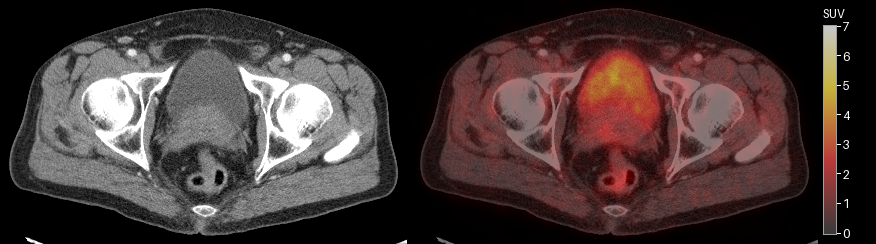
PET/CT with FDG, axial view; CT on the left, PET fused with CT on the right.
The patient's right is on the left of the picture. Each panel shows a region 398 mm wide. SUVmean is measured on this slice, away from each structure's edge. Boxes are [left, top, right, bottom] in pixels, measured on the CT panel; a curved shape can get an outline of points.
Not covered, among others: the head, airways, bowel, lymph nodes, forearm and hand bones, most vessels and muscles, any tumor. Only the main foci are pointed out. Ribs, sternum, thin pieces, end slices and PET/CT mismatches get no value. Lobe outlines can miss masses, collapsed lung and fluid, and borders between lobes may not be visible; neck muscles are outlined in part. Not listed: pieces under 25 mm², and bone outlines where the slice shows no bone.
The slice passes through the pelvis.
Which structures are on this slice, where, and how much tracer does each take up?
Structures:
Urinary bladder: [167, 51, 248, 124]; peak SUV 4.6 in this picture
Left femoral artery: [283, 53, 291, 62]
Right external iliac or femoral artery: [127, 50, 136, 56]
Left femoral vein: [269, 57, 282, 72]
Right external iliac or femoral vein: [135, 53, 149, 67]
Left gluteus maximus: [230, 156, 376, 218]; SUVmean 0.7
Right gluteus maximus: outline 43,148 70,159 109,165 142,177 174,200 176,212 164,215 119,193 44,178 33,169 33,157; SUVmean 0.6
Right gluteus medius: [40, 96, 69, 149]; SUVmean 0.9
Right gluteus minimus: outline 63,113 66,114 72,126 84,136 89,137 91,141 83,141 70,136 61,126 61,114
Left iliopsoas: [290, 57, 326, 81]; SUVmean 0.9
Right iliopsoas: [89, 50, 128, 72]; SUVmean 0.8
Left hip bone around the acetabulum: outline 238,67 255,76 273,77 288,83 271,103 269,112 277,125 279,120 287,130 310,140 305,149 274,164 260,176 257,170 266,150 266,120 260,97 247,89; SUVmean 0.8
Right hip bone around the acetabulum: outline 170,67 173,70 168,81 154,93 146,108 142,142 148,166 144,169 107,146 98,136 98,131 116,127 126,118 130,105 137,106 137,96 128,86 128,90 124,87 121,77 132,73 160,73; SUVmean 0.8
Coccyx or lowest sacrum: [194, 205, 216, 216]
Left femur: [276, 83, 333, 139] and [324, 128, 359, 161]; SUVmean 0.6
Right femur: [80, 77, 134, 131]; SUVmean 0.5
On PET there is increased uptake at [198, 66, 207, 84], in or next to the urinary bladder (peak SUV 4.6 in this picture).